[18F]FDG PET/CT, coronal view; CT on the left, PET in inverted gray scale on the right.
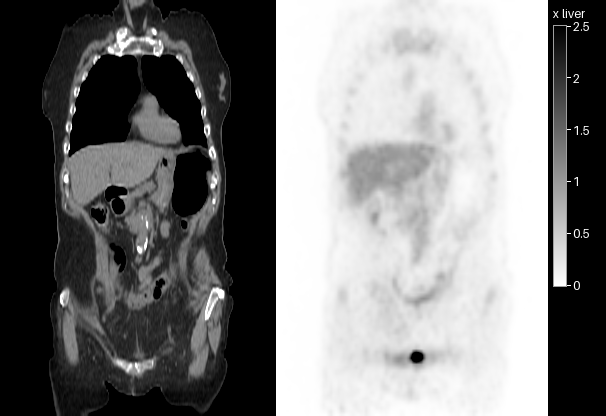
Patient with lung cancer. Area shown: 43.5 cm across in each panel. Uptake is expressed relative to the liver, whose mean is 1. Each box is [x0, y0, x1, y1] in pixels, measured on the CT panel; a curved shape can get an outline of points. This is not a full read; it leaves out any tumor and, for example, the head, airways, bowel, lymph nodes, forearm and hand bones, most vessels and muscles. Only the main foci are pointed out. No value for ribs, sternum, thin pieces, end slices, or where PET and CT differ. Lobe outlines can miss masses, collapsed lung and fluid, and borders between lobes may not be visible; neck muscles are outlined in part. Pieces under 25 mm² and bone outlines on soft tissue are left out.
The plane lies in the front part of the trunk.
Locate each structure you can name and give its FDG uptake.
Liver, [70, 144, 170, 202], here 0.9 times the whole liver's mean. Lower lobe of the left lung: [201, 131, 204, 137]. Middle lobe of the right lung [70, 103, 131, 152]: about 0.2 x liver. Upper lobe of the left lung, [141, 56, 205, 143], about 0.2 x liver. Upper lobe of the right lung [77, 56, 138, 102]: about 0.2 x liver. Pancreas: [131, 181, 154, 199]. The stomach with its contents is at [151, 153, 175, 209] and [115, 197, 131, 215], about 0.5 x liver. The heart muscle is at [158, 116, 181, 143]. The left ventricle is at [163, 122, 177, 140], about 0.6 x liver. The right ventricle is at [133, 97, 165, 143], about 0.6 x liver. Aorta: [136, 222, 147, 252]. The left gluteus minimus is at [211, 310, 216, 318]. Left iliopsoas muscle, [192, 307, 204, 356], about 0.2 x liver. The left iliac bone is at [205, 288, 223, 318], about 0.4 x liver. Left pubic bone near the pubic tubercle at [135, 363, 152, 371]. Right iliac bone: [60, 291, 68, 306]. The right pubic bone near the pubic tubercle is at [116, 360, 131, 371]. The right clavicle is at [117, 28, 126, 43]. The sternum is at [120, 38, 154, 55]. Right ribs: [93, 56, 99, 62] and [82, 75, 86, 80] and [74, 88, 79, 96] and [70, 106, 75, 115] and [67, 122, 71, 130] and [65, 144, 69, 152] and [62, 169, 67, 180]. The left ribs are at [177, 56, 182, 62] and [188, 72, 193, 80] and [196, 91, 200, 96] and [201, 106, 205, 118] and [204, 125, 209, 137] and [209, 147, 215, 159] and [213, 172, 217, 177].
Further areas of uptake in the abdomen or pelvis: [134, 350, 146, 362]; peak above the display maximum of 2.5 x liver.